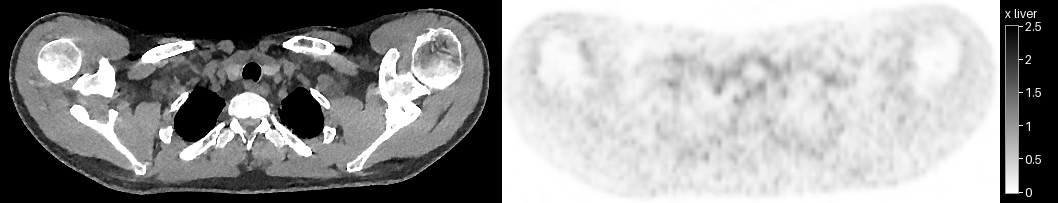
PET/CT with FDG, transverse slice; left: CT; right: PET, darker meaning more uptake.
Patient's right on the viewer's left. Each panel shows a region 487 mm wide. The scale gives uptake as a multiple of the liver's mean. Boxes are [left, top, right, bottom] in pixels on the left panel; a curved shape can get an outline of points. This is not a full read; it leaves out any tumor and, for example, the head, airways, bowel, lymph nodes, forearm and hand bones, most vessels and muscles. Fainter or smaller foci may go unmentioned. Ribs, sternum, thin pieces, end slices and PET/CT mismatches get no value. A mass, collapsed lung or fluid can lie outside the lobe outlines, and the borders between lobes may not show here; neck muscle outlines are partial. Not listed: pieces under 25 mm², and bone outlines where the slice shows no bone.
Level of the thoracic inlet.
Anatomy and uptake:
Left upper lobe: [278, 86, 325, 141]; mean uptake 0.2 times the liver's
Right upper lobe: [172, 88, 225, 144]; mean uptake 0.2 times the liver's
Left thyroid lobe: [255, 57, 279, 75]
Right thyroid lobe: [226, 56, 248, 79]
Left deep back muscles: [254, 140, 284, 166]; mean uptake 0.3 times the liver's
Right deep back muscles: [211, 140, 244, 168]; mean uptake 0.4 times the liver's
Left clavicle: [276, 36, 331, 52]; mean uptake 0.2 times the liver's
Right clavicle: [144, 40, 205, 61]; mean uptake 0.2 times the liver's
Left humerus: [412, 28, 461, 88]; mean uptake 0.1 times the liver's
Right humerus: [37, 31, 82, 84]; mean uptake 0.1 times the liver's
Left scapula: outline 392,48 398,51 395,73 398,76 414,74 419,82 431,89 431,93 418,99 420,113 417,118 382,142 360,170 350,171 349,165 368,151 386,133 389,125 390,105 381,91 381,62 384,54; mean uptake 0.4 times the liver's
Right scapula: outline 98,53 105,54 114,68 113,95 107,102 113,112 111,131 142,166 142,174 135,173 129,160 99,131 72,115 72,106 83,101 76,91 71,90 72,82 83,73 97,72 100,67; mean uptake 0.3 times the liver's
Vertebrae (parts of two levels): [227, 92, 269, 115] and [217, 117, 242, 147] and [257, 117, 283, 147]; mean uptake 0.6 times the liver's
Right ribs: [171, 92, 187, 109] and outline 228,117 226,125 214,142 201,153 191,159 179,157 183,149 201,140 and [159, 126, 170, 142]
Left ribs: [309, 87, 330, 108] and outline 269,114 310,147 312,152 310,156 297,153 285,141 272,124 and [325, 126, 336, 142]